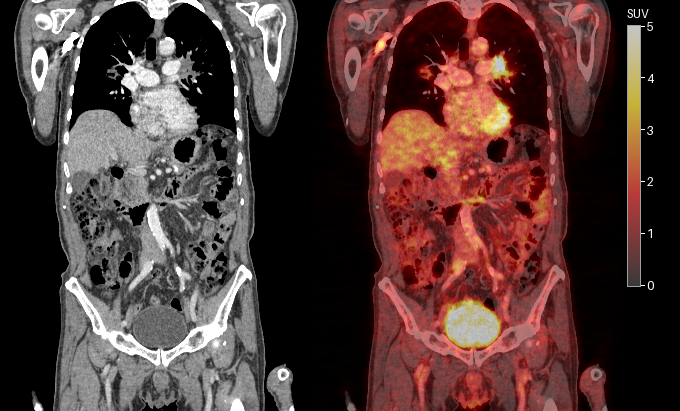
FDG PET/CT, coronal view; CT on the left, PET fused with CT on the right.
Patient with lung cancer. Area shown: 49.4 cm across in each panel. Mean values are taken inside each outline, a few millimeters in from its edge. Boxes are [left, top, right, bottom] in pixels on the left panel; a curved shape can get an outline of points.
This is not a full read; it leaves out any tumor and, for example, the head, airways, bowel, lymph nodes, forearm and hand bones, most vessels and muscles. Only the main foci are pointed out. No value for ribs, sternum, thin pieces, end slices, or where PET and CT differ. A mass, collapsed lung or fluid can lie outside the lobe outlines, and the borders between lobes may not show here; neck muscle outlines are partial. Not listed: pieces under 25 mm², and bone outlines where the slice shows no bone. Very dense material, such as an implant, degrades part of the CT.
The plane lies in the middle of the trunk.
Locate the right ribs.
At [114, 0, 145, 5] and [90, 16, 98, 23] and [77, 37, 82, 47] and [74, 56, 78, 70] and [70, 86, 73, 94] and [67, 109, 71, 119] and [63, 131, 67, 143] and [65, 162, 68, 176] and [66, 183, 70, 192].
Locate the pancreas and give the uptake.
At [121, 174, 147, 203] and [168, 161, 184, 173]; SUVmean about 1.8.
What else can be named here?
Right ilium, acetabulum and pubic bone: outline 70,277 75,277 81,291 97,312 105,331 108,333 117,331 124,335 129,334 143,347 149,350 157,350 159,363 154,364 139,353 130,354 126,351 121,351 107,336 104,338 101,334 96,333 93,330 91,319 79,298 65,285; SUVmean about 1.4
Left femur: [230, 397, 243, 410] and [211, 338, 219, 346]
Right external iliac artery: [121, 320, 125, 325]
Pulmonary artery: [133, 67, 158, 85] and [163, 60, 179, 74]; SUVmean about 2.1
Left scapula: [236, 1, 258, 25]; SUVmean about 0.7
Urinary bladder: [133, 307, 185, 346]; peak over SUV 5, where the scale ends
Right iliopsoas: [87, 294, 120, 330] and [90, 354, 106, 366]; SUVmean about 1.0
Portal and splenic vein: [127, 167, 145, 175] and [110, 152, 117, 160] and [165, 168, 170, 173]
Right humerus: [31, 46, 47, 90] and [35, 13, 51, 30]; SUVmean about 0.6
Left gluteus minimus: [232, 290, 245, 336]; SUVmean about 0.8
Right common iliac artery: [158, 243, 164, 249]
Left atrium: [143, 86, 179, 118]; SUVmean about 2.1
Right external iliac vein: [126, 314, 131, 327]
Myocardium: outline 182,99 188,101 195,109 198,116 196,126 193,130 182,134 168,134 162,130 163,122 173,129 181,129 190,121 190,114 180,101; SUVmean about 3.7
Inferior vena cava: [140, 224, 155, 248] and [135, 127, 145, 137]; SUVmean about 1.8
Left iliac vein: [183, 298, 190, 319]
Left ribs: [172, 0, 203, 10] and [213, 21, 221, 28] and [226, 41, 231, 51] and [230, 61, 235, 71] and [233, 86, 237, 96] and [234, 108, 238, 119] and [236, 127, 240, 140] and [238, 153, 240, 163] and [238, 174, 240, 184] and [241, 199, 243, 203]
Left ventricle: [164, 102, 189, 128]; SUVmean about 3.1
Right gluteus minimus: [71, 295, 85, 331]; SUVmean about 0.9
Left humerus: [255, 2, 285, 80]; SUVmean about 0.8
Right middle lobe: [72, 80, 130, 110]; SUVmean about 0.5
Vertebrae (parts of two levels): [148, 0, 167, 14] and [151, 15, 163, 18]; SUVmean about 1.1
Right iliac artery: outline 148,260 153,260 151,269 131,289 128,289 133,279 140,273 143,265
Right upper lobe: [74, 2, 153, 89]; SUVmean about 0.6
Stomach: [164, 135, 200, 165]; SUVmean about 0.7
Right common iliac vein: [140, 250, 154, 267]; SUVmean about 1.8
Right gluteus medius: [66, 307, 73, 325]
Left common iliac vein: [154, 251, 165, 263]
Aorta: [147, 204, 165, 242] and [158, 39, 174, 53]; SUVmean about 2.1
Right scapula: [50, 7, 73, 33] and [32, 0, 43, 2]; SUVmean about 0.7
Right lower lobe: outline 91,102 113,104 123,108 127,111 131,124 126,125 121,121 121,117 115,111 106,108 90,108 80,111 70,126 72,108 79,104
Left iliopsoas: outline 232,275 233,279 231,289 218,305 214,312 214,315 212,316 212,319 207,323 199,323 197,321 197,295 200,295 204,300 208,299 213,294 218,292 227,283 227,281 232,278 and [213, 349, 232, 368]; SUVmean about 0.9
Left common iliac artery: [165, 239, 173, 255]
Left lower lobe: [197, 99, 235, 131]; SUVmean about 0.3
Left gluteus medius: [241, 284, 253, 332]; SUVmean about 0.8
Left upper lobe: [165, 3, 232, 111]; SUVmean about 0.6
Gallbladder: [72, 171, 92, 192]; SUVmean about 1.4
Left ilium, acetabulum and pubic bone: outline 241,264 250,272 251,276 240,283 233,296 231,306 226,314 225,329 220,332 213,332 200,348 193,351 182,351 177,354 165,366 162,362 161,350 169,350 175,347 192,329 208,325 215,319 220,305 232,289 233,281; SUVmean about 1.3
Liver: [67, 110, 167, 175]; SUVmean about 2.5
Right atrium: [129, 101, 157, 132]; SUVmean about 2.4
Left iliac artery: [190, 290, 196, 319] and [175, 264, 190, 278]
A focus of increased uptake lies in the chest, left of the midline, next to the left upper lobe and the pulmonary artery, at [180, 56, 194, 76]; peak over SUV 5, where the scale ends.